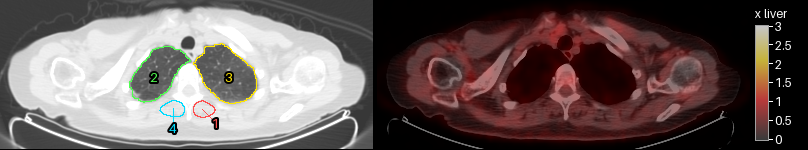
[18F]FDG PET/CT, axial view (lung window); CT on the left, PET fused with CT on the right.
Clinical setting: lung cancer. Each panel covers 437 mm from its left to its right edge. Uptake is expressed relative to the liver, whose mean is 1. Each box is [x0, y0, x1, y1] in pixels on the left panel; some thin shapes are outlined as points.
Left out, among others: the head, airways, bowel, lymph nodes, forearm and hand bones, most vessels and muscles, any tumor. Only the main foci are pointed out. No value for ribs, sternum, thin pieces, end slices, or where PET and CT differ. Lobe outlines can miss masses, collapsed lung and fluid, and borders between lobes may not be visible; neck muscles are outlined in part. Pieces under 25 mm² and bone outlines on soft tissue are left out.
The slice passes through the thoracic inlet.
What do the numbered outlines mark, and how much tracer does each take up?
1: left deep back muscles
2: right upper lobe, mean uptake 0.3 times the liver's
3: left upper lobe, mean uptake 0.2 times the liver's
4: right deep back muscles, mean uptake 0.4 times the liver's
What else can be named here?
Left clavicle: outline 218,26 230,28 240,33 251,47 251,50 244,49 218,30 216,27
Right clavicle: outline 132,48 116,84 106,92 93,97 87,96 86,85 96,83 106,75 126,51; mean uptake 0.5 times the liver's
Left humerus: [292, 56, 324, 92]; mean uptake 0.2 times the liver's
Right humerus: [51, 57, 83, 90]; mean uptake 0.2 times the liver's
Left scapula: [271, 77, 301, 92] and [281, 104, 302, 120]; mean uptake 0.4 times the liver's
Right scapula: [58, 93, 80, 106]
Vertebrae (parts of two levels): [181, 64, 195, 71] and outline 184,70 196,73 198,89 187,83 179,92 187,98 201,95 191,105 188,119 185,105 173,97 178,92 179,78
Right ribs: [136, 51, 148, 66] and [122, 83, 128, 92] and [127, 102, 139, 108]
Left ribs: [229, 43, 243, 56] and [255, 69, 263, 78] and [254, 89, 263, 99]